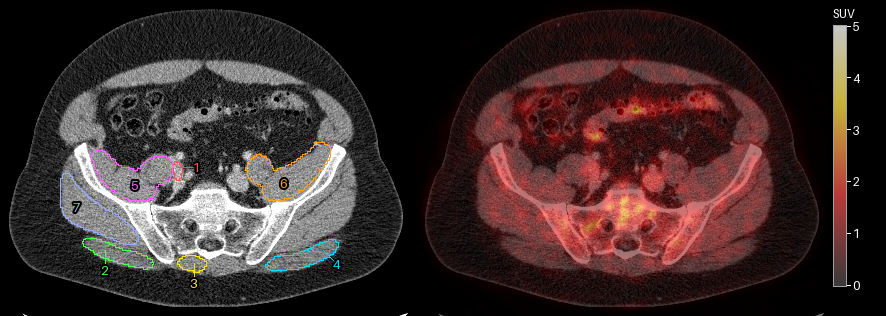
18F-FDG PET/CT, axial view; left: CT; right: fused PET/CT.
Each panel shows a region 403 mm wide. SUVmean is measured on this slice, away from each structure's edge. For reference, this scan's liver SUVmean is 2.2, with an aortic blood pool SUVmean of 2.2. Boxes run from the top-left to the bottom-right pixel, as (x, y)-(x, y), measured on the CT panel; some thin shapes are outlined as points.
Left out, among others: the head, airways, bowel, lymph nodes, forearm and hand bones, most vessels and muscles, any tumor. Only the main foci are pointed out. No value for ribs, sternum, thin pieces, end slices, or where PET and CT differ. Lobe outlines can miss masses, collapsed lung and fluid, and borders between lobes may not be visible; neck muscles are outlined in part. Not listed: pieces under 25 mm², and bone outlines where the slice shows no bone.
The slice passes through the pelvis.
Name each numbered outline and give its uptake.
1: right iliac vein
2: right gluteus maximus, SUVmean 0.6
3: right deep back muscles, SUVmean 0.7
4: left gluteus maximus, SUVmean 0.7
5: right iliopsoas, SUVmean 0.9
6: left iliopsoas, SUVmean 0.9
7: right gluteus medius, SUVmean 1.0
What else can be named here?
Left iliac artery: (243, 151)-(250, 160)
Right iliac artery: (176, 151)-(182, 160)
Left iliac vein: (228, 173)-(249, 190); SUVmean 1.8, below the liver
Left deep back muscles: (213, 256)-(239, 274); SUVmean 0.8
Left gluteus medius: outline (345, 167) (350, 167) (353, 174) (353, 201) (347, 217) (338, 226) (312, 240) (287, 249) (279, 247) (287, 231) (337, 189); SUVmean 0.9
Left gluteus minimus: outline (337, 171) (338, 181) (335, 187) (306, 212) (300, 213) (300, 207) (327, 187)
Right gluteus minimus: outline (74, 161) (84, 180) (115, 207) (102, 203) (79, 186) (74, 177)
Left ilium: outline (334, 144) (344, 148) (344, 155) (336, 165) (332, 180) (296, 208) (286, 230) (264, 258) (258, 263) (248, 263) (251, 245) (260, 237) (270, 218) (268, 208) (274, 202) (287, 201) (309, 187) (330, 160); SUVmean 1.5
Right ilium: outline (83, 142) (96, 177) (106, 187) (136, 204) (149, 202) (153, 223) (172, 251) (170, 263) (160, 261) (148, 249) (118, 203) (94, 189) (83, 177) (74, 153) (74, 148); SUVmean 1.6
Sacrum: (151, 188)-(269, 260); SUVmean 1.7